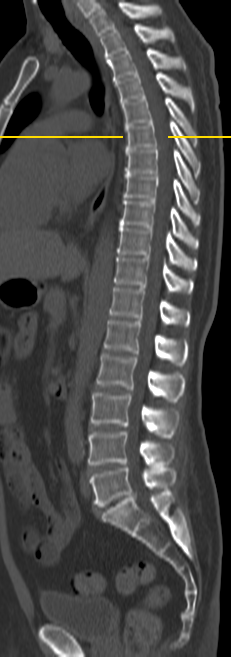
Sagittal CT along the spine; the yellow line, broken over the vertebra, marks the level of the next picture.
The line runs through the body of T6.
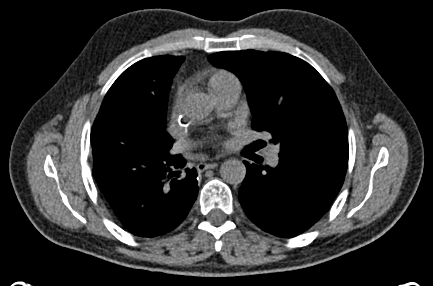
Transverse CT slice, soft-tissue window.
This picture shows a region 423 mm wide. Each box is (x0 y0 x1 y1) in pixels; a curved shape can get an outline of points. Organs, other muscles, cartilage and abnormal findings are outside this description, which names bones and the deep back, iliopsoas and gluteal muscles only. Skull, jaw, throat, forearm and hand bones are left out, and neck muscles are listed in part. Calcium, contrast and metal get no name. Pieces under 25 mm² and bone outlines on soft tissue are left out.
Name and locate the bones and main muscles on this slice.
The part of T5 is at (215 241 220 250). T6 at (199 180 231 214) and (198 221 234 237). Left rib 3 at (293 49 329 83). Left rib 4 at (349 131 354 171). Left rib 5 at (330 191 346 220). The left rib 6 is at (285 232 315 247). The right rib 3 is at outline 144,51 148,52 149,56 142,57 128,65 112,81 107,90 101,94 102,88 122,64. Right rib 4: (81 123 89 165). The right rib 5 is at (82 166 95 202). Right rib 6: (105 220 137 245). Sternum at (204 38 240 51). Left scapula at outline 382,148 387,151 387,162 374,172 369,196 349,216 350,211 362,202 368,191 371,171. Right scapula: outline 48,156 56,170 62,192 69,205 84,219 84,222 76,217 63,202 57,181 46,174 44,164. The left paraspinal muscles are at (224 232 261 257). Right paraspinal muscles: (173 232 212 254).